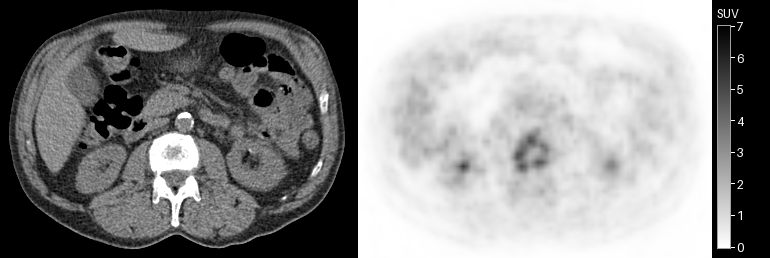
PET/CT with FDG, axial slice; left: CT; right: PET, darker meaning more uptake.
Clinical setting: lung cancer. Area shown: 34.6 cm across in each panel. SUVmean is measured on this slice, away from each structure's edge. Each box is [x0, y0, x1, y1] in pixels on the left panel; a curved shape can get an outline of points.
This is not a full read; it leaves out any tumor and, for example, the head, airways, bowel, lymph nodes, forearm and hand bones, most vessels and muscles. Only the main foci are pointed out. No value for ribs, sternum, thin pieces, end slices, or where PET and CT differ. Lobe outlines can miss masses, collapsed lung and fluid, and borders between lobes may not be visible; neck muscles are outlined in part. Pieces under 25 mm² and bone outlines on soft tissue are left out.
Abdominal level.
The gallbladder is at [68, 65, 98, 104], mean SUV 1.1. Left kidney: [226, 140, 285, 188]. Right kidney [75, 145, 125, 192]: mean SUV 1.8. The liver is at [35, 45, 88, 172] and [114, 29, 185, 50], mean SUV 1.6. Pancreas, [146, 88, 182, 113], mean SUV 1.8. The stomach with its contents is at [174, 57, 196, 70]. The aorta is at [174, 112, 191, 131], mean SUV 1.5. IVC: [149, 117, 167, 128]. Left paraspinal muscles [183, 189, 248, 235]: mean SUV 0.7. Right paraspinal muscles, [97, 193, 167, 235], mean SUV 0.7. The left psoas muscle is at [200, 142, 225, 178], mean SUV 0.9. Right psoas muscle, [125, 143, 147, 179], mean SUV 1.0. Vertebrae (parts of two levels): [149, 134, 197, 203] and [186, 176, 200, 199] and outline 163,185 173,196 176,196 180,188 186,185 191,191 191,195 180,200 176,226 172,224 172,202 165,196 161,196. Left ribs: [320, 94, 327, 110] and [313, 160, 321, 173].
On PET there is increased uptake at [102, 163, 109, 170], in or next to the right kidney (SUV up to 5.4 here).
There is a focus of increased uptake in the spine (SUV up to 4.8 here), at [169, 136, 176, 143]. A focus of increased uptake lies in the spine, at [161, 163, 167, 169]; SUV up to 4.8 here. Focal uptake in the spine, at [158, 149, 165, 159]: SUV up to 4.7 here. Focal uptake in the spine, at [178, 160, 185, 164]: SUV up to 4.7 here.